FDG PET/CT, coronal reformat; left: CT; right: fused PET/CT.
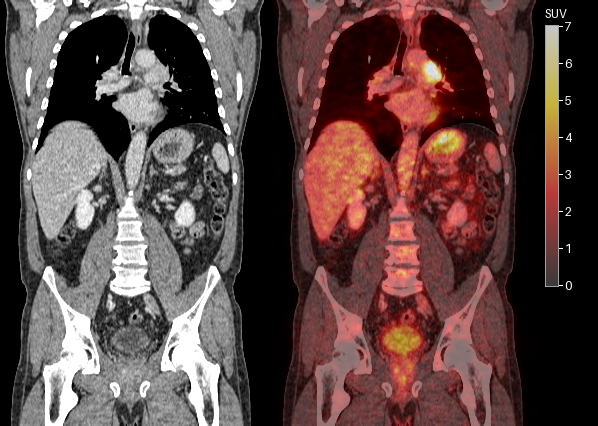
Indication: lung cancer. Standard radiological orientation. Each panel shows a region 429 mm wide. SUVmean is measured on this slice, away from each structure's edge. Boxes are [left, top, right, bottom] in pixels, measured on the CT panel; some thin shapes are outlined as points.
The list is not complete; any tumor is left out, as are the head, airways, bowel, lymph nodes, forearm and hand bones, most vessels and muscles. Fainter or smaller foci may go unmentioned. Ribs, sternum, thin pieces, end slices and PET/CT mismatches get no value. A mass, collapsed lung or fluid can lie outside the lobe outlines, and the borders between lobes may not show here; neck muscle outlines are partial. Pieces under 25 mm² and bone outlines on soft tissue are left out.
The plane lies in the middle of the trunk.
The left adrenal gland is at [149, 165, 157, 177]. Right adrenal gland at [100, 163, 106, 177]. Urinary bladder [111, 328, 147, 352]: peak SUV 5.1 in this picture. Left kidney, [175, 201, 194, 226], SUVmean 2.6. Right kidney [75, 190, 94, 228] and [94, 186, 100, 190]: SUVmean 3.2. The liver is at [32, 122, 106, 239], SUVmean 3.0. Left lower lobe, outline 215,98 219,123 224,132 207,123 183,123 182,125 162,130 148,144 150,133 169,112 167,105 162,101 173,107 178,107 179,105 191,105 205,99, SUVmean 0.8. Right lower lobe, [37, 98, 128, 159], SUVmean 1.0. Right middle lobe [49, 90, 100, 102]: SUVmean 0.8. The left upper lobe is at [148, 15, 214, 106], SUVmean 0.8. Right upper lobe [51, 17, 126, 95]: SUVmean 0.6. The pancreas is at [171, 165, 185, 174]. Spleen [211, 143, 228, 172]: SUVmean 1.9. Stomach, [152, 129, 193, 162], SUVmean 3.9; in or next to it: peak above SUV 7, the top of the scale. The left atrium is at [118, 92, 153, 119], SUVmean 2.5. Aorta, [125, 131, 146, 187] and [135, 51, 154, 67], SUVmean 2.8. Left iliac vein, [143, 293, 158, 312], SUVmean 2.4. The portal and splenic vein is at [165, 169, 174, 172]. The pulmonary artery is at [145, 68, 164, 82] and [101, 79, 128, 93] and [109, 77, 116, 78], overlapped by the focus. The left gluteus medius is at [212, 283, 230, 354], SUVmean 0.8. Right gluteus medius [28, 281, 48, 365]: SUVmean 0.9. Left gluteus minimus, [199, 302, 216, 357], SUVmean 1.1. Right gluteus minimus, [46, 297, 64, 359], SUVmean 1.1. The left iliopsoas is at [145, 216, 205, 316], SUVmean 0.8. Right iliopsoas, [56, 218, 114, 314], SUVmean 0.8. The left ilium and acetabulum are at outline 209,266 215,266 219,277 210,294 205,298 199,315 196,327 199,342 197,346 183,344 175,350 171,350 167,356 175,367 174,369 161,371 161,358 164,354 173,319 186,312 202,294 206,286, SUVmean 1.3. Left inferior pubic (ischiopubic) ramus, [140, 381, 149, 397], SUVmean 1.2. Right ilium and acetabulum outline 46,266 52,268 55,286 59,294 70,306 83,313 89,321 88,329 97,353 97,363 99,364 99,371 97,372 84,372 85,364 90,359 89,354 84,354 79,348 65,348 63,346 65,317 57,298 51,292 48,283 43,279: SUVmean 1.3. The right inferior pubic (ischiopubic) ramus is at [110, 383, 118, 397]. The sacrum is at [112, 287, 144, 296], SUVmean 1.4. The right clavicle is at [80, 0, 87, 5]. Left femur [172, 342, 219, 425]: SUVmean 0.7. Right femur, [43, 345, 86, 425], SUVmean 0.8. The left humerus is at [209, 0, 235, 10], SUVmean 0.5. Right humerus, [31, 0, 55, 8], SUVmean 0.4. Left scapula at [236, 73, 241, 100] and [213, 8, 222, 14]. Right scapula [36, 6, 53, 25] and [26, 68, 30, 93] and [63, 0, 70, 7]: SUVmean 1.2. Vertebrae (parts of 7 levels), [125, 0, 146, 5] and [129, 8, 141, 18] and [129, 191, 131, 194] and [118, 197, 137, 217] and [115, 221, 142, 239] and [114, 244, 146, 264] and [110, 266, 148, 286], SUVmean 2.5. The right ribs are at [91, 9, 104, 18] and [70, 23, 80, 27] and [59, 32, 66, 38] and [53, 45, 59, 52] and [49, 60, 55, 68] and [47, 77, 52, 87] and [41, 98, 47, 110] and [37, 118, 42, 128] and [33, 137, 36, 147] and [27, 169, 30, 179]. The left ribs are at [165, 8, 179, 16] and [188, 23, 196, 29] and [197, 34, 204, 42] and [203, 49, 210, 59] and [211, 69, 217, 80] and [215, 88, 221, 97] and [218, 107, 224, 117] and [223, 124, 229, 132] and [228, 143, 233, 155] and [233, 173, 236, 183].
Increased uptake in or close to the urinary bladder lies at [123, 334, 135, 342], [125, 343, 130, 348] and [132, 347, 135, 350]; highest among them: peak SUV 5.1 in this picture.
A focus of increased uptake lies at the edge of the pulmonary artery, at [151, 62, 169, 82]; peak above SUV 7, the top of the scale.